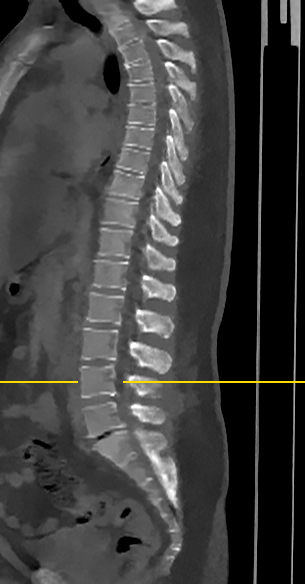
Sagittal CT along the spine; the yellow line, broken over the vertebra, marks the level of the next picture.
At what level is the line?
The line crosses the L4 vertebral body.
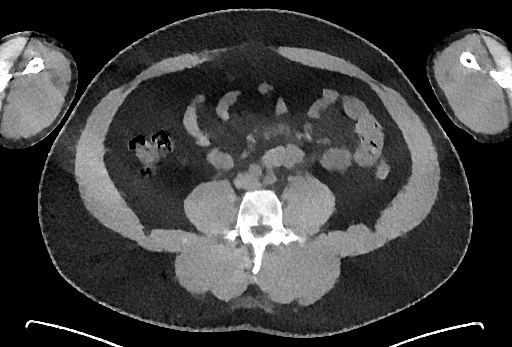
CT, axial slice, soft-tissue window.
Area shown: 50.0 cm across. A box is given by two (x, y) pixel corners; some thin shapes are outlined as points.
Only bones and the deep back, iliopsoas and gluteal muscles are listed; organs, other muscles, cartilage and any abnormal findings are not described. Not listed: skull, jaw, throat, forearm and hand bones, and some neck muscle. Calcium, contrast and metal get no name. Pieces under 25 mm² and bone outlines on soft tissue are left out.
L4 vertebra: outline (256, 191) (275, 194) (280, 202) (284, 230) (300, 240) (267, 243) (261, 251) (260, 267) (253, 273) (255, 250) (252, 244) (249, 241) (244, 243) (240, 233) (236, 233) (232, 240) (229, 234) (238, 223) (239, 207) (245, 194). Left deep back muscles at (263, 243)-(334, 301). Right deep back muscles: (178, 243)-(251, 296). The left psoas is at (283, 177)-(331, 233). Right psoas: (188, 182)-(237, 230).